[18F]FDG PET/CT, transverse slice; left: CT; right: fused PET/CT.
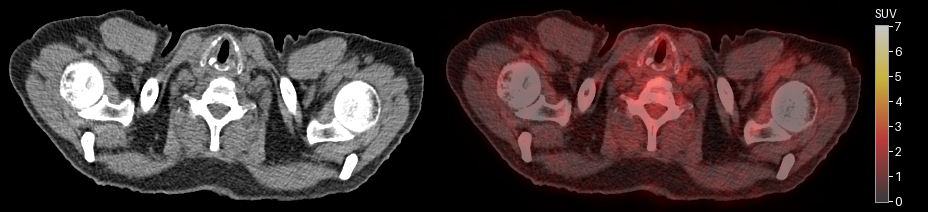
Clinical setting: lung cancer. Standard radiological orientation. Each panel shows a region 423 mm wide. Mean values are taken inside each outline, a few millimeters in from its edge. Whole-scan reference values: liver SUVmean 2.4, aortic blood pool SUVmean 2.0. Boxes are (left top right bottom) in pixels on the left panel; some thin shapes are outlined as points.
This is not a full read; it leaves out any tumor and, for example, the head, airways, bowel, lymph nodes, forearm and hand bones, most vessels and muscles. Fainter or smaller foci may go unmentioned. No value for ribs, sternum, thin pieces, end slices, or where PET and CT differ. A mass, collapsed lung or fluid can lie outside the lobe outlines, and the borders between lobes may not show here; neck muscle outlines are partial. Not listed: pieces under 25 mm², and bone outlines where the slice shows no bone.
Lower neck.
[{"structure": "left deep back muscles (part)", "location": "(222 122 249 155)", "uptake": "SUVmean 1.2"}, {"structure": "right deep back muscles (part)", "location": "(178 118 206 149)", "uptake": "SUVmean 1.2"}, {"structure": "left clavicle", "location": "(281 77 296 115)", "uptake": "SUVmean 1.0"}, {"structure": "right clavicle", "location": "(140 78 157 111)", "uptake": "SUVmean 1.2"}, {"structure": "left humerus", "location": "(334 81 380 133)", "uptake": "SUVmean 0.5"}, {"structure": "right humerus", "location": "(60 62 104 110)", "uptake": "SUVmean 0.6"}, {"structure": "left scapula", "location": "(307 118 355 143) and (340 154 357 178)", "uptake": "SUVmean 0.9"}, {"structure": "right scapula", "location": "(76 95 133 124) and (81 132 94 161)", "uptake": "SUVmean 0.8"}, {"structure": "cervical vertebrae (parts of two levels)", "location": "(210 78 234 89) and outline 208,88 213,93 234,93 238,105 255,105 240,117 221,125 217,149 210,147 212,128 207,119 196,113 190,101 184,98 187,94 200,101", "uptake": "SUVmean 1.8"}]